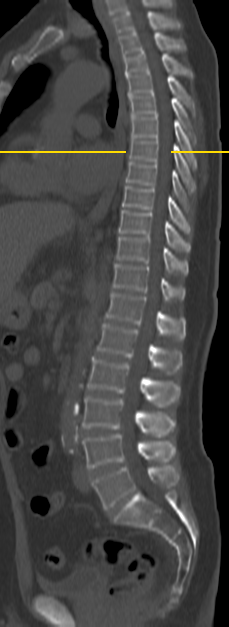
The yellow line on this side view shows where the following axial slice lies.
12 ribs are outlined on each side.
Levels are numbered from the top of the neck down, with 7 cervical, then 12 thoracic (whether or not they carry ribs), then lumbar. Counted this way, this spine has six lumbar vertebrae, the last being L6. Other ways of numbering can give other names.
Level: T7.
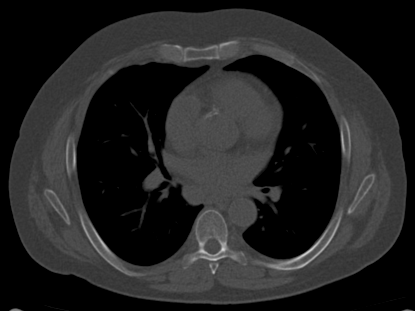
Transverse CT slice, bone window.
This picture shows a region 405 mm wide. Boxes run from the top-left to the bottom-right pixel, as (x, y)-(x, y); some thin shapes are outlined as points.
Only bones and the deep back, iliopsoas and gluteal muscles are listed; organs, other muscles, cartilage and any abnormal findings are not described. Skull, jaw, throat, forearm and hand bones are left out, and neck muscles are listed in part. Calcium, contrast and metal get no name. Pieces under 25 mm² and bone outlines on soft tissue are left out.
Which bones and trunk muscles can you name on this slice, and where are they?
Part of T6: (210, 262)-(218, 273). T7 at (182, 210)-(246, 267). Left rib 5 at (299, 65)-(319, 81). Left rib 6: (340, 117)-(350, 162). Left rib 7: outline (337, 213) (339, 221) (332, 238) (304, 266) (274, 269) (253, 262) (254, 259) (267, 260) (267, 264) (284, 262) (301, 256) (319, 241). The right rib 6 is at (66, 137)-(75, 176). Right rib 7: outline (80, 214) (89, 220) (101, 241) (126, 270) (144, 275) (128, 275) (108, 263) (86, 235). Sternum at (182, 46)-(219, 60). The left scapula is at outline (371, 174) (374, 175) (372, 185) (353, 211) (348, 213) (348, 209) (363, 180). The right scapula is at (45, 190)-(69, 223). Left paraspinal muscles: (219, 260)-(259, 281). Right paraspinal muscles at (171, 262)-(210, 286).